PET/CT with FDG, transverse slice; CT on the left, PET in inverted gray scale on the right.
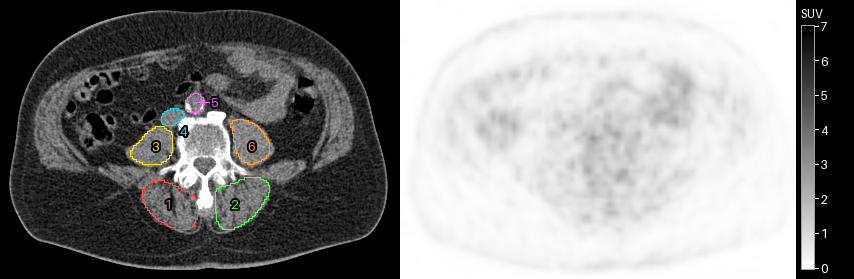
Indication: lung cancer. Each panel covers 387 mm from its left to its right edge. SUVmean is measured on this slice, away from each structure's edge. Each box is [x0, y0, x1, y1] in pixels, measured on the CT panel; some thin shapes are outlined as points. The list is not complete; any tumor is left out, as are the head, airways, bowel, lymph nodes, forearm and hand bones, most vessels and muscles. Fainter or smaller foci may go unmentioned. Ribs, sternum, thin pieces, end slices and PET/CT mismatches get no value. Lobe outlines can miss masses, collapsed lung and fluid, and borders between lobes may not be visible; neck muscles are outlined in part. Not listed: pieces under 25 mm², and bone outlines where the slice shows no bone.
Abdominal level.
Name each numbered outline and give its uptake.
1: right deep back muscles, SUVmean about 0.8
2: left deep back muscles, SUVmean about 0.9
3: right psoas, SUVmean about 0.7
4: inferior vena cava, SUVmean about 1.1
5: aorta, SUVmean about 1.1
6: left psoas, SUVmean about 1.0
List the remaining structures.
Vertebrae (parts of two levels): outline 183,119 221,119 228,136 228,154 234,164 245,170 245,174 237,172 235,180 218,171 207,178 207,189 212,198 209,207 202,204 202,178 195,172 183,175 181,183 174,181 176,173 173,171 159,174 160,170 176,164 180,158 179,124 and [183, 173, 195, 186] and [214, 175, 222, 183] and [197, 201, 201, 207]; SUVmean about 1.6